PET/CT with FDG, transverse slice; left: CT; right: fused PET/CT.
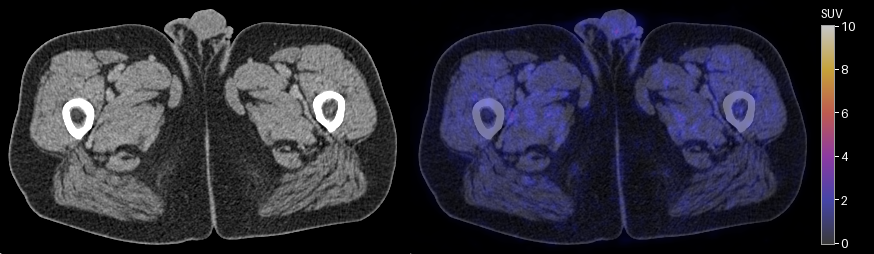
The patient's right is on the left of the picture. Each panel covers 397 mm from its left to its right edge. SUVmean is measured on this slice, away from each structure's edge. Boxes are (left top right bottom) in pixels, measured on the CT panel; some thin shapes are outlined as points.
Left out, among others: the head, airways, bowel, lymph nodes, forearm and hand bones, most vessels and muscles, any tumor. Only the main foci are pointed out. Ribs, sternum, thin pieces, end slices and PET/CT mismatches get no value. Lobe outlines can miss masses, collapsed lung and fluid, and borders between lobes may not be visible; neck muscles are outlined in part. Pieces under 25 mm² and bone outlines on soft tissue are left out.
Upper thighs.
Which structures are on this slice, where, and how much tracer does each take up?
The left gluteus maximus is at (272 146 358 208), SUVmean about 0.8. Right gluteus maximus (62 157 154 215): SUVmean about 0.8. The left femur is at (313 90 344 131), SUVmean about 1.2. Right femur, (62 98 93 138), SUVmean about 1.1.